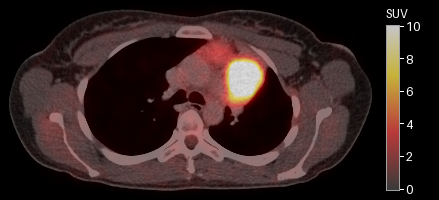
[18F]FDG PET/CT, axial view; fused image.
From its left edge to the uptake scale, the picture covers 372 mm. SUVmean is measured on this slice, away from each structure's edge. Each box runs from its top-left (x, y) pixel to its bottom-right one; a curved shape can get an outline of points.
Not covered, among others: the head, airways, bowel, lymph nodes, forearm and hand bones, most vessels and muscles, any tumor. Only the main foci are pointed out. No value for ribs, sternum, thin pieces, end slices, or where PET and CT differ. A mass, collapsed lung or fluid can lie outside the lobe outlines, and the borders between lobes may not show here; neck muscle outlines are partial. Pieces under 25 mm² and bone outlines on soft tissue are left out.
Thoracic level.
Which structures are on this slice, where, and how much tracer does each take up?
Left lower lobe: (210, 122) to (265, 155). Right lower lobe outline (176, 114) (169, 138) (148, 152) (126, 155) (105, 144) (166, 125): SUVmean about 0.4. Left upper lobe (224, 69) to (291, 150): SUVmean about 0.4. Right upper lobe (84, 39) to (201, 144): SUVmean about 0.4. Aorta (181, 56) to (209, 85) and (202, 102) to (223, 124): SUVmean about 1.4. Left deep back muscles (195, 156) to (225, 175): SUVmean about 0.8. Right deep back muscles (155, 156) to (186, 176): SUVmean about 0.9. Left scapula at outline (327, 107) (330, 108) (330, 113) (318, 126) (313, 146) (302, 164) (303, 173) (296, 177) (280, 178) (279, 174) (293, 168) (309, 149) (315, 134) (316, 115) (319, 110). Right scapula: outline (52, 113) (61, 115) (68, 145) (97, 174) (90, 175) (87, 168) (72, 154) (64, 141) (62, 128) (58, 123) (50, 119). Sternum: (177, 26) to (210, 38). The vertebrae (parts of two levels) are at (178, 109) to (201, 129) and outline (197, 132) (203, 141) (219, 152) (220, 159) (200, 151) (191, 155) (178, 152) (164, 161) (159, 160) (162, 152) (172, 146) (181, 133) (186, 134) (183, 137) (185, 147) (192, 151) (199, 142) (195, 134) and (189, 159) to (194, 172). Right ribs: (109, 40) to (134, 58) and (78, 80) to (86, 99) and (78, 113) to (91, 139) and outline (174, 132) (176, 138) (172, 145) (157, 156) (143, 161) (121, 164) (104, 153) (108, 151) (121, 156) (140, 156) (163, 146). The left ribs are at (253, 48) to (277, 73) and (292, 97) to (298, 116) and (284, 128) to (297, 145) and outline (206, 131) (216, 143) (239, 156) (261, 156) (269, 153) (277, 155) (263, 164) (249, 164) (224, 156) (205, 139).
An area of increased uptake lies in the chest, left of the midline, next to the left upper lobe, covering (197, 42) to (265, 107); peak over SUV 10, where the scale ends.